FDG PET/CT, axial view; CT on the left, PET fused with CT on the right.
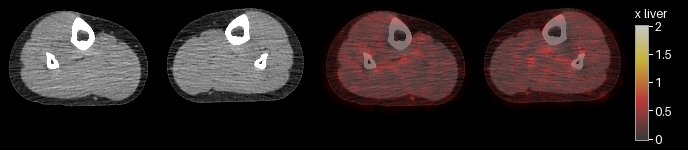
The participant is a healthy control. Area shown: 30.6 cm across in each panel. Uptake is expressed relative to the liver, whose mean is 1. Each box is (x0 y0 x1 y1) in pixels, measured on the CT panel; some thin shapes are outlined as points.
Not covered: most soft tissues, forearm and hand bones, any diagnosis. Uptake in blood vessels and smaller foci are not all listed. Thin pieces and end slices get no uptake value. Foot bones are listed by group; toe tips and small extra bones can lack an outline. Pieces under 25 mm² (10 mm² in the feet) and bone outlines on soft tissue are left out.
The slice passes through the lower legs.
Left fibula: (254 53 266 68). Right fibula at (46 53 58 68). Left tibia (225 14 249 45): mean uptake 0.1 times the liver's. Right tibia, (71 17 94 50), mean uptake 0.1 times the liver's.